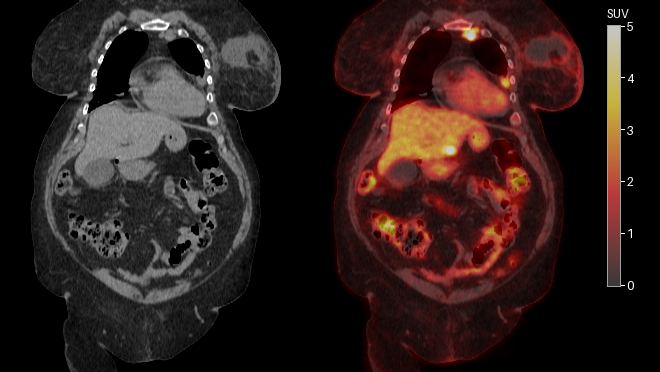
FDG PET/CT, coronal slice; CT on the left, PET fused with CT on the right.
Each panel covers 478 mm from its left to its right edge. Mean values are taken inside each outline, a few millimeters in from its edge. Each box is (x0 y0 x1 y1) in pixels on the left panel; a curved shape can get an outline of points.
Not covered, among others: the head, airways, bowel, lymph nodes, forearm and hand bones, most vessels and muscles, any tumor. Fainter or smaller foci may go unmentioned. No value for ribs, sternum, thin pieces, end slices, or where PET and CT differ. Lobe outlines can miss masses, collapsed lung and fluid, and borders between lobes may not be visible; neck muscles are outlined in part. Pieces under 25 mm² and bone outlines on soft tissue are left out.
The plane lies in the front part of the trunk.
[{"structure": "gallbladder", "location": "(82 158 112 185)", "uptake": "SUVmean about 0.7"}, {"structure": "liver", "location": "(74 105 181 174)", "uptake": "SUVmean about 2.8 outside the focus"}, {"structure": "right middle lobe", "location": "(88 68 130 110)", "uptake": "SUVmean about 0.5"}, {"structure": "left upper lobe", "location": "(168 40 203 74)", "uptake": "SUVmean about 0.3"}, {"structure": "right upper lobe", "location": "(98 32 147 73)", "uptake": "SUVmean about 0.3"}, {"structure": "stomach", "location": "(120 160 155 180) and (165 130 186 152)", "uptake": "SUVmean about 2.4"}, {"structure": "myocardium", "location": "(179 86 204 117)", "uptake": "SUVmean about 2.3"}, {"structure": "right atrium", "location": "(129 75 138 90)"}, {"structure": "left ventricle", "location": "(191 100 195 110)"}, {"structure": "right ventricle", "location": "(143 65 189 117)", "uptake": "SUVmean about 1.6"}, {"structure": "sternum", "location": "(142 19 167 31)"}, {"structure": "right ribs", "location": "(119 28 125 32) and (105 42 110 48) and (98 56 102 64) and (92 70 95 76) and (90 84 94 92) and (83 105 87 113)"}, {"structure": "left ribs", "location": "(196 46 202 52) and (204 60 208 67) and (207 77 211 83) and (206 93 211 101) and (208 112 216 124)"}]
Focal uptake in the liver, at (142 147 150 152): peak over SUV 5, where the scale ends. There is a focus of increased uptake in the chest, left of the midline, next to the sternum (peak over SUV 5, where the scale ends), at (162 30 170 39).